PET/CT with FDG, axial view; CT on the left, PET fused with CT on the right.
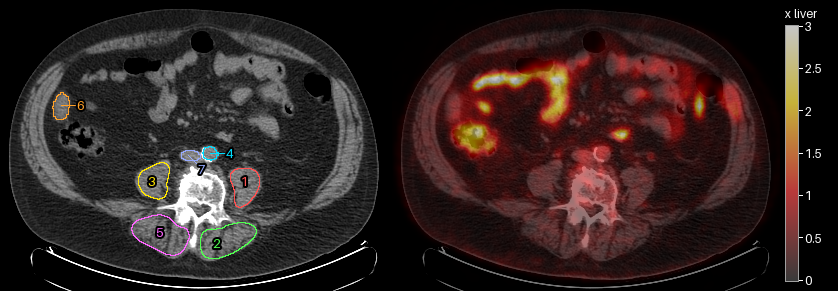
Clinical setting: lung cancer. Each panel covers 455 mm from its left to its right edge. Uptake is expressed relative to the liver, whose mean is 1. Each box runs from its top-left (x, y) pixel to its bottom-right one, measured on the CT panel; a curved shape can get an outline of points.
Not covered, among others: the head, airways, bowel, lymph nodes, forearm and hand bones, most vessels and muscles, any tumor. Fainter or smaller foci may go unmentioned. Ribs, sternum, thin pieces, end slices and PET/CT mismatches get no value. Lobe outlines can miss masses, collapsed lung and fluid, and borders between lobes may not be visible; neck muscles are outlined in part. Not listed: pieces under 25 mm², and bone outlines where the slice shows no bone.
The slice passes through the abdomen.
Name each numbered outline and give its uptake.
1: left psoas, mean uptake 0.4 times the liver's
2: left deep back muscles, mean uptake 0.3 times the liver's
3: right psoas, mean uptake 0.4 times the liver's
4: aorta
5: right deep back muscles, mean uptake 0.3 times the liver's
6: liver
7: inferior vena cava
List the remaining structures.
Vertebrae (parts of two levels): (159, 171) to (230, 226) and (181, 215) to (189, 222) and (190, 235) to (194, 245); mean uptake 0.6 times the liver's
There is also increased uptake at (82, 74) to (136, 88), (157, 73) to (173, 113), (70, 126) to (92, 147), (304, 98) to (310, 112), (225, 131) to (234, 137) and (89, 104) to (96, 110) (brightest of these: peak above 3 times the liver's mean, the top of the scale), outside the named organs.